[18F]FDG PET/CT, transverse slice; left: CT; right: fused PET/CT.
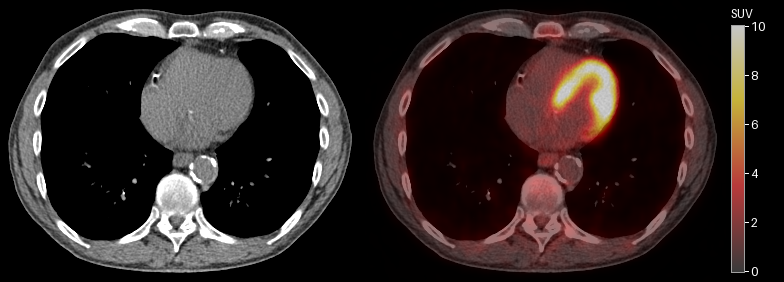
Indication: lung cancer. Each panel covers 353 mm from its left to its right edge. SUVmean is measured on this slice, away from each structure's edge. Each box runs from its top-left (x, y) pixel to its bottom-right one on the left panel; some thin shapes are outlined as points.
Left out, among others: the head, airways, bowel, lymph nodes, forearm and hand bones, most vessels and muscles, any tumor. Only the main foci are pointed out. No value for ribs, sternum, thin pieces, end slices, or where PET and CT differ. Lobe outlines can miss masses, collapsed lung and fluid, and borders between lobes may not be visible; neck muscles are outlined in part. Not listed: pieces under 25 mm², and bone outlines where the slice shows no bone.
Thoracic level.
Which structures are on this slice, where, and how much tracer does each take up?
| Structure | Location | Uptake |
|---|---|---|
| lower lobe of the left lung | (201, 122) to (319, 237) | mean SUV 0.5 |
| lower lobe of the right lung | (41, 119) to (171, 238) | mean SUV 0.5 |
| middle lobe of the right lung | (41, 33) to (176, 131) | mean SUV 0.4 |
| upper lobe of the left lung | (238, 41) to (320, 137) | mean SUV 0.4 |
| heart muscle | outline (223, 58) (244, 62) (256, 85) (250, 115) (228, 137) (220, 137) (218, 133) (237, 117) (246, 100) (245, 78) (236, 68) (228, 66) (223, 69) (207, 92) (194, 102) (191, 112) (188, 109) (188, 99) (195, 85) (215, 62) | mean SUV 8.1 |
| left atrium | (177, 116) to (216, 146) | mean SUV 1.6 |
| right atrium | (137, 79) to (185, 138) | mean SUV 1.3 |
| left ventricle | (192, 67) to (245, 132) | mean SUV 5.2 |
| right ventricle | (161, 47) to (222, 103) | mean SUV 1.7 |
| aorta | (191, 156) to (217, 185) | mean SUV 1.3 |
| left paraspinal muscles | (181, 238) to (239, 261) | mean SUV 0.9 |
| right paraspinal muscles | (123, 236) to (171, 261) | mean SUV 0.9 |
| sternum | (168, 22) to (200, 36) | - |
| vertebrae (parts of two levels) | (157, 175) to (196, 200) and (158, 215) to (170, 229) and (181, 215) to (194, 229) and (160, 229) to (193, 251) | - |
| right ribs | (55, 39) to (83, 68) and (35, 92) to (45, 115) and (34, 132) to (40, 155) and (37, 173) to (45, 198) and outline (153, 208) (157, 210) (158, 217) (148, 231) (139, 238) (120, 243) (121, 239) (138, 229) (149, 218) and (58, 221) to (90, 248) | - |
| left ribs | (289, 52) to (314, 78) and (317, 95) to (327, 115) and (320, 129) to (327, 149) and (312, 162) to (321, 186) and outline (199, 209) (204, 219) (213, 228) (234, 242) (209, 237) (195, 218) and (268, 212) to (299, 243) | - |